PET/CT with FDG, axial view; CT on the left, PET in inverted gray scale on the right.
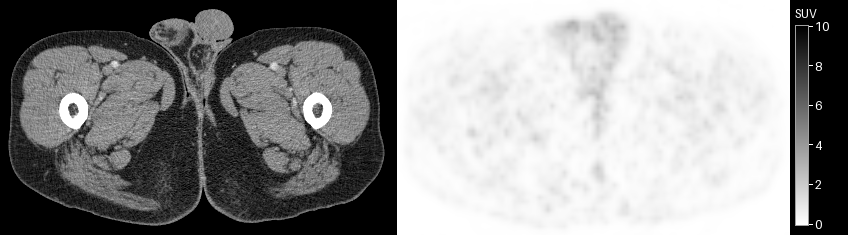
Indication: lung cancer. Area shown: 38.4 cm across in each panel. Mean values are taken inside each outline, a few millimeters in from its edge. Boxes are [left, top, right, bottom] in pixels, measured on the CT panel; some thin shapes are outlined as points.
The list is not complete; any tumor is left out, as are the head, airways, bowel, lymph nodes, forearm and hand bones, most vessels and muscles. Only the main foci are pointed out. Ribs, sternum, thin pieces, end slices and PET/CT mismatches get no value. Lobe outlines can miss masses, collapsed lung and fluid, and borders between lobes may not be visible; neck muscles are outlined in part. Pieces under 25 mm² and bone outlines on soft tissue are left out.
Upper thighs.
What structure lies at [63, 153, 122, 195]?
Right gluteus maximus.
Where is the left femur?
At [303, 92, 331, 128].
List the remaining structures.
Left gluteus maximus: [293, 150, 335, 190]
Right femur: [59, 93, 87, 128]